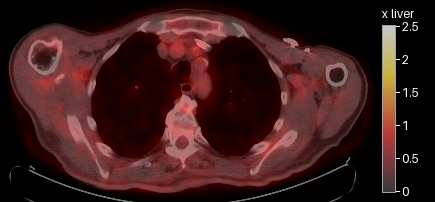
18F-FDG PET/CT, axial slice; fused image.
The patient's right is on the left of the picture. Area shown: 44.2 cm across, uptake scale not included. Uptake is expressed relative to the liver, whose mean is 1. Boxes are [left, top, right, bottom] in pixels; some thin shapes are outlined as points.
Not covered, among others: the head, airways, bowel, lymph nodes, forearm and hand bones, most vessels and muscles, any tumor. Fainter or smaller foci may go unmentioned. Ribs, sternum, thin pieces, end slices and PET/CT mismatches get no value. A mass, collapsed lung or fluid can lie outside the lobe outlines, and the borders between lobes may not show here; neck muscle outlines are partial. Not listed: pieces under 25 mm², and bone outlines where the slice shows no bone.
Chest.
Outlined structures:
- Left lower lobe: [198, 115, 266, 154]; mean uptake 0.2 times the liver's
- Left upper lobe: [198, 37, 280, 134]; mean uptake 0.2 times the liver's
- Right upper lobe: [93, 32, 180, 157]; mean uptake 0.2 times the liver's
- Aorta: [201, 79, 203, 86]
- Left deep back muscles: [187, 154, 209, 169]; mean uptake 0.5 times the liver's
- Right deep back muscles: [152, 155, 179, 172]; mean uptake 0.4 times the liver's
- Left humerus: [326, 63, 346, 86]; mean uptake 0.2 times the liver's
- Right humerus: [28, 39, 62, 75]; mean uptake 0.3 times the liver's
- Left scapula: outline 290,129 296,131 292,142 287,146 280,145 274,148 264,158 258,170 252,173 251,170 266,152
- Right scapula: outline 73,114 99,164 107,171 106,177 101,174 87,145 74,138 68,123 68,116 and [55, 74, 63, 82]
- Sternum: [162, 16, 221, 36]
- Vertebrae (parts of two levels): [167, 101, 195, 126] and [166, 124, 202, 162]; mean uptake 0.6 times the liver's
- Right ribs: [103, 45, 118, 61] and [88, 81, 94, 96] and [88, 117, 95, 130] and [160, 130, 167, 142] and [97, 143, 112, 156] and [130, 159, 149, 166]
- Left ribs: [241, 32, 248, 38] and [269, 60, 281, 77] and [281, 92, 286, 104] and [274, 119, 282, 130] and [195, 128, 207, 144] and [251, 142, 267, 155]